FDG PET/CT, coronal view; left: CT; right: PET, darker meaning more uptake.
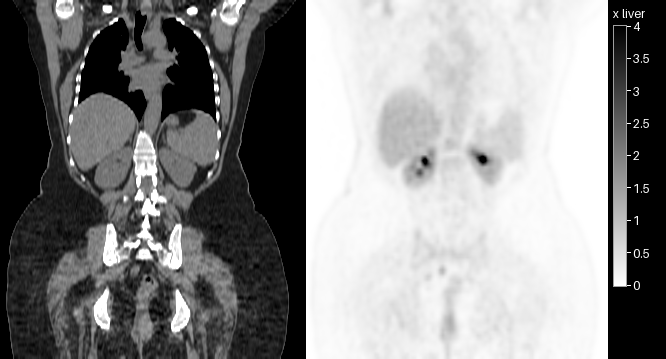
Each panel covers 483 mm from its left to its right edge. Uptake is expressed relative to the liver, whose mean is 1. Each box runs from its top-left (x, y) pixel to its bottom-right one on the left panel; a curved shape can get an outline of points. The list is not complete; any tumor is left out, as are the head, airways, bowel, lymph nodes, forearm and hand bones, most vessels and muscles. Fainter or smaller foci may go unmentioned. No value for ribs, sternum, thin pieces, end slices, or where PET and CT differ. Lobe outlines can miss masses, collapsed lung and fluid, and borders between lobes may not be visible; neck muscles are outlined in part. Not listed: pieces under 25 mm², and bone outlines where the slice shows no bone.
The plane lies in the middle of the trunk.
Outlined structures:
- Left adrenal gland: (163, 134) to (165, 143)
- Right adrenal gland: (128, 131) to (133, 143)
- Left kidney: (160, 147) to (195, 186); mean uptake 1.5 times the liver's
- Right kidney: (95, 147) to (131, 186); mean uptake 1.3 times the liver's
- Liver: (71, 94) to (135, 171); here 1.0 times the whole liver's mean
- Left lower lobe: (161, 75) to (215, 118); mean uptake 0.3 times the liver's
- Right lower lobe: (78, 75) to (145, 118); mean uptake 0.4 times the liver's
- Right middle lobe: (83, 62) to (122, 77); mean uptake 0.2 times the liver's
- Left upper lobe: (163, 19) to (212, 83); mean uptake 0.3 times the liver's
- Right upper lobe: (85, 19) to (127, 65); mean uptake 0.3 times the liver's
- Spleen: (166, 112) to (217, 164); mean uptake 0.7 times the liver's
- Stomach: (166, 116) to (178, 127)
- Left atrium: (133, 66) to (159, 90); mean uptake 0.8 times the liver's
- Aorta: (144, 94) to (162, 133) and (144, 31) to (165, 49); mean uptake 0.7 times the liver's
- Pulmonary artery: (122, 53) to (142, 68) and (155, 50) to (170, 61); mean uptake 0.7 times the liver's
- Left deep back muscles: (153, 206) to (179, 230); mean uptake 0.2 times the liver's
- Right deep back muscles: (112, 206) to (138, 233); mean uptake 0.3 times the liver's
- Left gluteus maximus: (206, 253) to (234, 317); mean uptake 0.3 times the liver's
- Right gluteus maximus: (49, 250) to (83, 317); mean uptake 0.3 times the liver's
- Left gluteus medius: (182, 225) to (204, 280); mean uptake 0.2 times the liver's
- Right gluteus medius: (87, 225) to (105, 267); mean uptake 0.3 times the liver's
- Left psoas: (160, 169) to (162, 177)
- Right psoas: (125, 172) to (133, 193)
- Left hip bone: (171, 290) to (189, 333); mean uptake 0.4 times the liver's
- Left ilium: (169, 225) to (181, 267); mean uptake 0.5 times the liver's
- Right ilium: (103, 225) to (116, 264); mean uptake 0.5 times the liver's
- Right ischium: (94, 287) to (109, 330); mean uptake 0.4 times the liver's
- Sacrum: (148, 240) to (170, 267) and (115, 240) to (139, 261) and (136, 250) to (152, 258); mean uptake 0.6 times the liver's
- Left clavicle: (188, 6) to (196, 15)
- Right clavicle: (103, 6) to (110, 11)
- Left humerus: (220, 0) to (245, 24); mean uptake 0.2 times the liver's
- Right humerus: (56, 0) to (73, 18); mean uptake 0.3 times the liver's
- Left scapula: (212, 12) to (215, 15)
- Vertebrae (parts of six levels): (135, 134) to (153, 152) and (134, 156) to (156, 174) and (136, 175) to (140, 186) and (152, 175) to (156, 183) and (135, 190) to (140, 199) and (142, 190) to (165, 214) and (124, 197) to (127, 202) and (157, 209) to (159, 214) and (142, 215) to (149, 227) and (137, 228) to (152, 239); mean uptake 0.8 times the liver's
- Right ribs: (110, 19) to (117, 24) and (93, 31) to (98, 36) and (84, 47) to (87, 55) and (80, 62) to (83, 68) and (76, 75) to (79, 80) and (76, 84) to (78, 93) and (74, 97) to (77, 105) and (69, 116) to (72, 124) and (67, 134) to (69, 143) and (70, 159) to (72, 164) and (80, 175) to (83, 180)
- Left ribs: (177, 19) to (183, 24) and (194, 31) to (199, 36) and (206, 47) to (209, 52) and (210, 59) to (213, 68) and (213, 75) to (217, 80) and (214, 84) to (217, 93) and (215, 97) to (218, 105) and (216, 112) to (218, 121) and (218, 131) to (220, 139) and (216, 150) to (218, 158) and (208, 172) to (211, 177)
Increased uptake in or close to the left kidney lies at (167, 153) to (182, 164); peak above 4 times the liver's mean, the top of the scale. Increased uptake in or close to the right kidney lies at (110, 169) to (116, 174) and (114, 156) to (124, 168); brightest of these: peak above 4 times the liver's mean, the top of the scale.